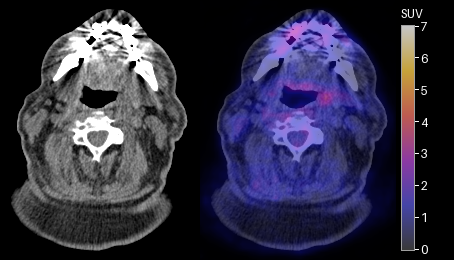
PET/CT with FDG, transverse slice; left: CT; right: fused PET/CT.
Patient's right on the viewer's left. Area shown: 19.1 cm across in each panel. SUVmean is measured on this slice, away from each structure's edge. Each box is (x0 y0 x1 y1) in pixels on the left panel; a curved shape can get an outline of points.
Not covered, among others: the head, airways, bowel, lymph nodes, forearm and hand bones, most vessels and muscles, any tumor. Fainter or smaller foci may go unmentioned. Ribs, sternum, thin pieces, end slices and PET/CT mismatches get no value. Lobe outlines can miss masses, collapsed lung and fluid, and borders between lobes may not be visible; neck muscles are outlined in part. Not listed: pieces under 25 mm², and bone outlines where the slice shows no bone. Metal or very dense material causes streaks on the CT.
Level of the upper cervical spine.
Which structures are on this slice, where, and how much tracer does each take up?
Cervical vertebra: (73 117 123 161); SUVmean 1.5
A focus of increased uptake lies at the level of the upper neck, left of the midline, in front of the spine, at (120 92 131 103); peak SUV 3.2 in this picture. There is a focus of increased uptake at the level of the upper neck, over 4 cm in front of the spine, near the midline (peak SUV 3.0 in this picture), at (87 26 102 38).